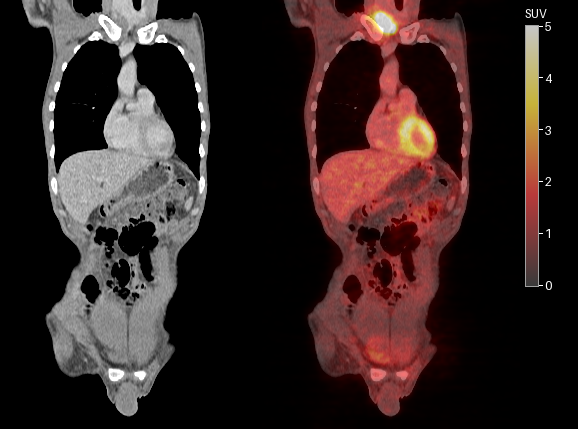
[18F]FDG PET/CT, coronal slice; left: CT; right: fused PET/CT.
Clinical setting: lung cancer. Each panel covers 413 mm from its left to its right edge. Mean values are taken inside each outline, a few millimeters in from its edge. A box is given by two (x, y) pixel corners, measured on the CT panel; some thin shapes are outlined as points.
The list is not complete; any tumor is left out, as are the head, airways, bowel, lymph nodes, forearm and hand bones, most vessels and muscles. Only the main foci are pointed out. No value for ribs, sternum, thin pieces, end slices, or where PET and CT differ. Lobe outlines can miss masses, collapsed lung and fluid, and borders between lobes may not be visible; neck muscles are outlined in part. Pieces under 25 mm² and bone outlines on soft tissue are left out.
The plane lies in the front part of the trunk.
| Structure | Location | Uptake |
|---|---|---|
| liver | (57, 150)-(151, 224) | SUVmean about 1.8 |
| left lower lobe | (176, 135)-(198, 177) | SUVmean about 0.2, well below the liver |
| right lower lobe | (55, 133)-(103, 169) | SUVmean about 0.2, well below the liver |
| right middle lobe | (54, 99)-(110, 147) | SUVmean about 0.2, well below the liver |
| left upper lobe | (134, 43)-(199, 141) | SUVmean about 0.2, well below the liver |
| right upper lobe | (57, 41)-(119, 104) | SUVmean about 0.3, well below the liver |
| stomach | (99, 161)-(173, 216) | SUVmean about 1.1, below the liver |
| left thyroid lobe | (137, 7)-(144, 21) | - |
| right thyroid lobe | (123, 0)-(136, 25) | - |
| myocardium | (139, 114)-(175, 156) | SUVmean about 3.9, well above the liver |
| right atrium | (102, 101)-(124, 141) | SUVmean about 1.5, below the liver |
| left ventricle | (149, 122)-(170, 153) | SUVmean about 3.0, above the liver |
| right ventricle | (113, 101)-(153, 154) | SUVmean about 1.9, similar to the liver |
| aorta | (116, 60)-(136, 96) and (127, 103)-(133, 110) | SUVmean about 1.5, below the liver |
| portal and splenic vein | (98, 178)-(103, 181) | - |
| pulmonary artery | (137, 88)-(153, 104) | SUVmean about 1.6, similar to the liver |
| right iliopsoas | (57, 335)-(72, 359) | - |
| left pubic bone near the pubic tubercle | (134, 371)-(145, 379) | - |
| right pubic bone near the pubic tubercle | (108, 369)-(122, 379) | SUVmean about 1.7 |
| left clavicle | (138, 22)-(156, 42) | SUVmean about 1.4 |
| right clavicle | (99, 15)-(120, 40) | SUVmean about 1.9 |
| right ribs | (88, 32)-(100, 40) and (74, 45)-(79, 53) and (62, 64)-(66, 70) and (55, 82)-(58, 91) and (49, 103)-(54, 110) and (50, 122)-(53, 130) and (50, 144)-(54, 156) and (52, 178)-(56, 192) | - |
| left ribs | (155, 36)-(166, 42) and (177, 47)-(183, 53) and (189, 64)-(192, 72) and (195, 84)-(199, 91) and (198, 103)-(202, 111) and (201, 122)-(204, 130) and (199, 144)-(203, 156) and (199, 178)-(203, 192) | - |
Focal uptake in the chest, near the midline, next to the right clavicle and the right thyroid lobe, at (106, 9)-(135, 35): peak over SUV 5, where the scale ends.